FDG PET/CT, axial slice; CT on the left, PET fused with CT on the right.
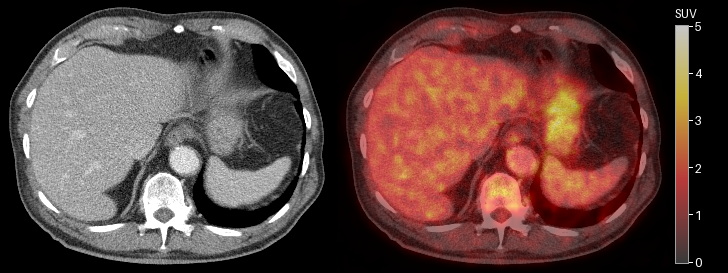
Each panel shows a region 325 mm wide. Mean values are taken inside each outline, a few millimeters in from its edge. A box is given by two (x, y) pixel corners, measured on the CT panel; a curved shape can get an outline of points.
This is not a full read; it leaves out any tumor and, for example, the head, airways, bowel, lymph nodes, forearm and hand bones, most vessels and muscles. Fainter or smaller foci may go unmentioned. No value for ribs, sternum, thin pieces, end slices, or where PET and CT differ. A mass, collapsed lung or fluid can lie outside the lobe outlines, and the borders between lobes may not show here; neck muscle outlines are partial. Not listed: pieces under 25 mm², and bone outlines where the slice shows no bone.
Lower chest and upper abdomen.
| Structure | Location | Uptake |
|---|---|---|
| liver | (29, 46)-(188, 220) | SUVmean 2.0 |
| left lower lobe | outline (201, 172) (203, 188) (209, 199) (216, 206) (239, 210) (259, 209) (272, 203) (286, 191) (295, 176) (297, 180) (288, 200) (259, 223) (224, 226) (209, 222) (196, 206) (193, 187) and (295, 100)-(303, 120) | SUVmean 0.9, below the liver |
| left upper lobe | (253, 44)-(299, 95) | SUVmean 0.3, well below the liver |
| spleen | (207, 156)-(289, 205) | SUVmean 2.1, similar to the liver |
| stomach | (207, 109)-(242, 152) and (203, 47)-(218, 66) | SUVmean 3.1, above the liver |
| aorta | (169, 146)-(198, 174) | SUVmean 1.8, similar to the liver |
| inferior vena cava | (126, 135)-(154, 159) | SUVmean 1.7, similar to the liver |
| left deep back muscles | (169, 230)-(229, 251) | SUVmean 0.8 |
| right deep back muscles | (99, 229)-(158, 249) | SUVmean 0.9 |
| vertebra | (139, 173)-(192, 240) | SUVmean 2.5 |
| right ribs | (52, 50)-(60, 63) and (27, 90)-(35, 106) and (24, 135)-(28, 157) and (39, 192)-(58, 212) and (92, 224)-(123, 231) | - |
| left ribs | (280, 60)-(295, 82) and (303, 109)-(309, 128) and (303, 153)-(308, 175) and (269, 204)-(288, 222) and (206, 226)-(238, 236) | - |